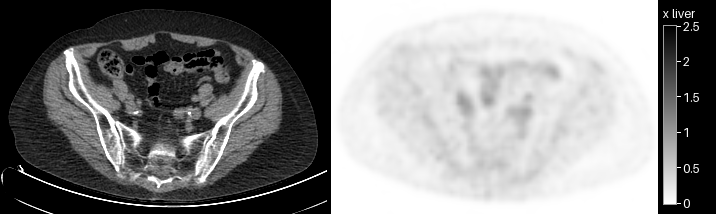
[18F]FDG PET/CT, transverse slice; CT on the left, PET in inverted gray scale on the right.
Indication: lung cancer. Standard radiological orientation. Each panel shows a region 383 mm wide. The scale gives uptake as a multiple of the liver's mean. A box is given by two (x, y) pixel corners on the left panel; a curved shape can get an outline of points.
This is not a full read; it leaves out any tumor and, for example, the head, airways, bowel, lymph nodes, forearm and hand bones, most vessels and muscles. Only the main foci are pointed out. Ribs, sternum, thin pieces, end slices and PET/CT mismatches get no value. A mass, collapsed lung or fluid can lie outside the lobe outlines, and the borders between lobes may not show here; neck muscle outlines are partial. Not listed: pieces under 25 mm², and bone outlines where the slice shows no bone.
The slice passes through the pelvis.
[{"structure": "left iliac artery", "location": "(191, 95)-(197, 101)"}, {"structure": "right iliac artery", "location": "(128, 94)-(133, 99)"}, {"structure": "left iliac vein", "location": "(190, 108)-(200, 119)"}, {"structure": "right iliac vein", "location": "(126, 100)-(135, 112)"}, {"structure": "left deep back muscles", "location": "(167, 182)-(181, 189)"}, {"structure": "right deep back muscles", "location": "(133, 177)-(153, 189)"}, {"structure": "left gluteus maximus", "location": "outline (254, 143) (258, 144) (245, 160) (220, 178) (211, 180) (213, 173) (227, 158)", "uptake": "mean uptake 0.2 times the liver's"}, {"structure": "right gluteus maximus", "location": "outline (64, 131) (72, 133) (107, 162) (118, 179) (104, 175) (90, 164) (68, 142)", "uptake": "mean uptake 0.2 times the liver's"}, {"structure": "left gluteus medius", "location": "outline (271, 80) (276, 84) (280, 98) (277, 124) (272, 130) (224, 154) (235, 130) (265, 107) (267, 84)", "uptake": "mean uptake 0.3 times the liver's"}, {"structure": "right gluteus medius", "location": "outline (51, 71) (56, 75) (57, 87) (63, 99) (91, 122) (98, 137) (98, 147) (48, 115) (43, 91) (45, 78)", "uptake": "mean uptake 0.3 times the liver's"}, {"structure": "left gluteus minimus", "location": "outline (261, 73) (266, 76) (263, 104) (251, 116) (237, 122) (255, 102) (257, 80)"}, {"structure": "right gluteus minimus", "location": "outline (59, 64) (63, 64) (67, 84) (85, 107) (86, 112) (64, 96) (59, 83)"}, {"structure": "left iliopsoas", "location": "outline (247, 66) (250, 69) (249, 74) (236, 105) (223, 117) (217, 120) (210, 118) (196, 99) (199, 88) (210, 86) (214, 97) (218, 99) (233, 89)", "uptake": "mean uptake 0.3 times the liver's"}, {"structure": "right iliopsoas", "location": "(80, 67)-(127, 111)", "uptake": "mean uptake 0.3 times the liver's"}, {"structure": "left ilium", "location": "outline (254, 60) (263, 66) (256, 80) (256, 98) (250, 108) (232, 124) (217, 162) (204, 180) (199, 181) (198, 167) (211, 132) (244, 95)", "uptake": "mean uptake 0.4 times the liver's"}, {"structure": "right ilium", "location": "outline (67, 49) (72, 49) (81, 81) (89, 95) (116, 122) (115, 129) (121, 147) (117, 171) (103, 148) (92, 112) (70, 90) (70, 75) (64, 54)", "uptake": "mean uptake 0.4 times the liver's"}, {"structure": "sacrum", "location": "(117, 124)-(208, 187)", "uptake": "mean uptake 0.3 times the liver's"}]